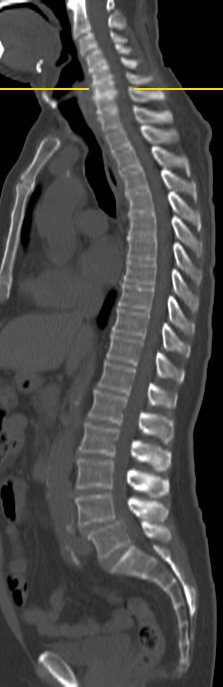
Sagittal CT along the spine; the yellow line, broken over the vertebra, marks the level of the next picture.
The line runs through the body of C6.
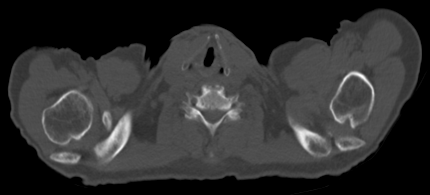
Transverse CT slice, bone window.
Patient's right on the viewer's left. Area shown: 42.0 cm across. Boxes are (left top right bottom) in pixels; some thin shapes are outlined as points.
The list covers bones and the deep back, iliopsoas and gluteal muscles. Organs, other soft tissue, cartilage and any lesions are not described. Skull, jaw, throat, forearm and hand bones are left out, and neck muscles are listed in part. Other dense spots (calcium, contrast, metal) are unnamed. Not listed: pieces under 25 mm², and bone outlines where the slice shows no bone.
[{"structure": "C6 vertebra", "location": "(183 84 243 110) and (224 115 238 122)"}, {"structure": "part of C7", "location": "(183 104 223 133) and (226 107 240 116)"}, {"structure": "left clavicle", "location": "(287 114 330 156)"}, {"structure": "right clavicle", "location": "(94 110 132 162)"}, {"structure": "left humerus", "location": "(329 70 375 128)"}, {"structure": "right humerus", "location": "(42 89 93 145)"}, {"structure": "left scapula", "location": "(330 130 364 151)"}, {"structure": "right scapula", "location": "(50 151 79 164) and (102 111 114 135)"}, {"structure": "left deep back muscles (part)", "location": "(218 124 243 151)"}, {"structure": "right deep back muscles (part)", "location": "(172 123 203 151)"}]